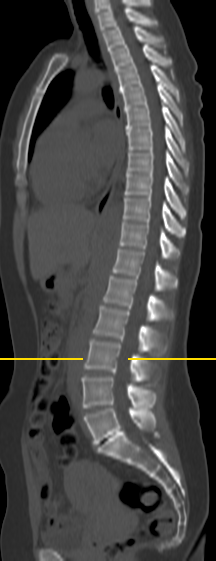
Sagittal CT along the spine; the yellow line, broken over the vertebra, marks the level of the next picture.
Level: L3.
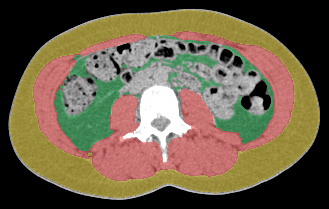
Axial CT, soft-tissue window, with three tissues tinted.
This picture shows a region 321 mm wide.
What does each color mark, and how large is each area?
Yellow: subcutaneous fat, 154 cm²
Red: skeletal muscle, 126 cm²
Green: visceral fat, 51 cm²